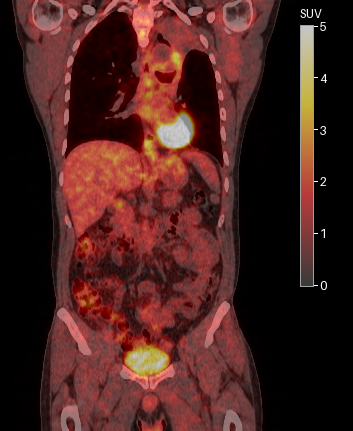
PET/CT with FDG, coronal view; PET fused with CT.
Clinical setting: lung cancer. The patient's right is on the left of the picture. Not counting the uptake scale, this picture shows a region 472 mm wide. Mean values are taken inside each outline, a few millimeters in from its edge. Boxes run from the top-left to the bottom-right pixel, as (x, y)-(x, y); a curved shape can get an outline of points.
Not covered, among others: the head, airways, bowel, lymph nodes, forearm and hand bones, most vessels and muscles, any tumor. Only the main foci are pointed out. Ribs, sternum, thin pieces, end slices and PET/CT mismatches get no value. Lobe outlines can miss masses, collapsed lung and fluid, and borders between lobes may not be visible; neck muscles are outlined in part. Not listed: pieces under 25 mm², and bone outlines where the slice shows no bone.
The plane lies in the middle of the trunk.
| Structure | Location | Uptake |
|---|---|---|
| urinary bladder | (125, 349)-(168, 374) | peak above SUV 5, the top of the scale |
| liver | (63, 141)-(141, 235) | SUVmean 2.0 |
| left lower lobe | (175, 103)-(222, 164) | SUVmean 0.8, below the liver |
| right lower lobe | (65, 90)-(142, 155) and (119, 86)-(126, 91) | SUVmean 0.4, well below the liver |
| left upper lobe | (177, 51)-(217, 111) and (158, 37)-(162, 42) | SUVmean 0.3, well below the liver |
| right upper lobe | (70, 13)-(136, 102) | SUVmean 0.4, well below the liver |
| pancreas | (116, 204)-(134, 233) and (163, 191)-(181, 207) | SUVmean 1.5, below the liver |
| spleen | (180, 152)-(219, 192) and (211, 195)-(218, 203) | SUVmean 1.3, below the liver |
| stomach | (152, 156)-(188, 188) | SUVmean 1.9, similar to the liver |
| myocardium | (163, 120)-(189, 145) | above SUV 5, the top of the scale |
| left atrium | (137, 96)-(171, 128) | SUVmean 2.5, above the liver |
| left ventricle | (168, 126)-(174, 132) | - |
| aorta | (152, 45)-(174, 68) and (141, 221)-(149, 235) | SUVmean 1.4, below the liver |
| left external iliac artery | (179, 339)-(182, 346) | - |
| right external iliac artery | (113, 337)-(117, 344) | - |
| left external iliac or femoral vein | (178, 345)-(184, 361) | - |
| right external iliac or femoral vein | (113, 343)-(118, 355) | - |
| inferior vena cava | (130, 152)-(139, 171) | - |
| left gluteus medius | (224, 330)-(240, 351) | SUVmean 1.1 |
| right gluteus medius | (49, 337)-(61, 374) | SUVmean 0.8 |
| left gluteus minimus | (217, 315)-(228, 355) | SUVmean 1.1 |
| right gluteus minimus | (60, 324)-(73, 355) | SUVmean 0.8 |
| left iliopsoas | (183, 307)-(218, 396) | SUVmean 0.9 |
| right iliopsoas | (76, 319)-(112, 366) and (79, 377)-(97, 408) | SUVmean 0.9 |
| left ilium | outline (222, 302) (227, 302) (229, 306) (218, 322) (218, 327) (213, 332) (210, 344) (205, 346) (205, 337) | SUVmean 1.4 |
| left pubic bone | (149, 365)-(174, 389) | SUVmean 1.6 |
| right ilium | outline (60, 307) (63, 307) (73, 320) (89, 349) (89, 355) (80, 351) (76, 339) (70, 333) (67, 324) (58, 316) (57, 311) | SUVmean 1.2 |
| right pubic bone | outline (123, 365) (135, 375) (145, 377) (147, 379) (147, 387) (144, 389) (134, 379) (120, 376) (119, 371) | SUVmean 1.5 |
| left clavicle | (188, 7)-(201, 14) | SUVmean 0.6 |
| right clavicle | (83, 6)-(93, 14) | SUVmean 0.6 |
| left femur | (223, 409)-(241, 430) | SUVmean 0.5 |
| right femur | (61, 405)-(80, 430) | SUVmean 0.6 |
| left humerus | (222, 0)-(252, 31) | SUVmean 0.6 |
| right humerus | (32, 0)-(62, 31) | SUVmean 0.6 |
| left scapula | (207, 11)-(214, 21) and (225, 28)-(229, 33) | - |
| right scapula | (68, 9)-(76, 18) and (51, 26)-(59, 33) | - |
| vertebrae (parts of four levels) | (119, 0)-(136, 3) and (151, 0)-(161, 5) and (146, 7)-(151, 10) and (132, 9)-(152, 25) and (135, 28)-(148, 40) and (138, 41)-(147, 46) | SUVmean 2.2 |
| right ribs | (104, 0)-(117, 14) and (119, 6)-(129, 10) and (85, 22)-(95, 33) and (73, 41)-(78, 51) and (67, 56)-(72, 66) and (65, 73)-(69, 83) and (65, 90)-(69, 102) and (65, 111)-(68, 125) and (62, 141)-(65, 155) and (60, 172)-(61, 185) and (65, 216)-(70, 226) | - |
| left ribs | outline (163, 0) (170, 0) (179, 12) (188, 19) (189, 23) (182, 20) (173, 8) (164, 5) and (154, 11)-(161, 16) and (201, 36)-(207, 48) and (210, 54)-(214, 63) and (215, 71)-(220, 83) and (218, 90)-(222, 100) and (220, 109)-(225, 119) and (221, 127)-(224, 141) and (223, 152)-(228, 164) and (225, 178)-(228, 190) and (218, 216)-(223, 226) | - |
A focus of increased uptake lies in the chest, left of the midline, next to the aorta, at (174, 52)-(180, 68); peak SUV 4.2 in this picture. There is a focus of increased uptake in the chest, near the midline, next to the right lower lobe (peak SUV 4.0 in this picture), at (144, 139)-(151, 145).